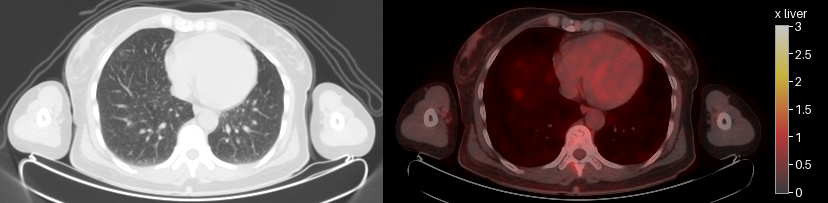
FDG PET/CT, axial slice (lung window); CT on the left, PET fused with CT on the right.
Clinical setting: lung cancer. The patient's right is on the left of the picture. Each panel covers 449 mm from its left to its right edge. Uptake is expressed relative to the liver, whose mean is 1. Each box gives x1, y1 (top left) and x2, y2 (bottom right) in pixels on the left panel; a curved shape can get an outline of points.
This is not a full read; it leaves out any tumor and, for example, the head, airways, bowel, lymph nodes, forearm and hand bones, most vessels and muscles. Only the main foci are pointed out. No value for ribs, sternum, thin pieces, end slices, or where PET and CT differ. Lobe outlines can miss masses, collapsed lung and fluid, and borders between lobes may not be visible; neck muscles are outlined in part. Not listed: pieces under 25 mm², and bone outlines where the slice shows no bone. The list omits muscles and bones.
The slice passes through the chest.
The left lower lobe is at x1=207 y1=72 x2=283 y2=163, mean uptake 0.3 times the liver's. Right lower lobe x1=96 y1=62 x2=193 y2=166: mean uptake 0.3 times the liver's. The right middle lobe is at x1=105 y1=27 x2=174 y2=73, mean uptake 0.3 times the liver's. Left upper lobe: outline 247,42 259,50 277,71 266,72 257,79 257,60. Myocardium: outline 239,47 248,51 254,60 253,85 238,103 229,107 218,107 213,100 230,100 246,87 251,71 249,59 243,53 231,55 212,70 203,83 201,73 218,55. Left atrium at x1=202 y1=86 x2=212 y2=99. Right atrium x1=165 y1=53 x2=198 y2=95: mean uptake 0.6 times the liver's. Left ventricle, x1=204 y1=54 x2=250 y2=100, mean uptake 0.7 times the liver's. Right ventricle x1=179 y1=33 x2=239 y2=73: mean uptake 0.6 times the liver's. The aorta is at x1=198 y1=109 x2=218 y2=130, mean uptake 0.6 times the liver's. Inferior vena cava: x1=174 y1=86 x2=190 y2=98.